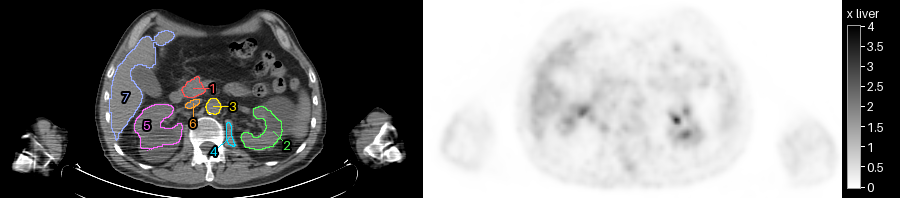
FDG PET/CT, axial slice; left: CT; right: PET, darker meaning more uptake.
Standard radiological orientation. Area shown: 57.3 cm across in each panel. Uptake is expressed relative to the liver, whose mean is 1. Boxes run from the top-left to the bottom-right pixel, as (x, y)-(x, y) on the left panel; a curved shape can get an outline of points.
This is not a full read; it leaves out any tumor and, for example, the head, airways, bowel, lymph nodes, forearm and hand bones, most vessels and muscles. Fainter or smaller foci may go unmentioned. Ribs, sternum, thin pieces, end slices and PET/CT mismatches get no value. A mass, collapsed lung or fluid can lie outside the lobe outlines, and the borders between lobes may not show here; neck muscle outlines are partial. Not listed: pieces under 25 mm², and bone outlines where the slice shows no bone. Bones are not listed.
Abdominal level.
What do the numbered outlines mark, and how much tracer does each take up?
1: pancreas, mean uptake 0.6 times the liver's
2: left kidney, mean uptake 1.0 times the liver's
3: aorta, mean uptake 0.7 times the liver's
4: left psoas
5: right kidney, mean uptake 0.8 times the liver's
6: inferior vena cava
7: liver, here 1.0 times the whole liver's mean
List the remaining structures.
Gallbladder: (131, 65)-(160, 95); mean uptake 0.3 times the liver's
Spleen: (295, 91)-(309, 137)
Left deep back muscles: (215, 157)-(263, 183); mean uptake 0.3 times the liver's
Right deep back muscles: (158, 163)-(203, 182); mean uptake 0.3 times the liver's
Right psoas: (183, 134)-(190, 150)
Increased uptake in or close to the left kidney lies at (250, 117)-(256, 123) and (261, 133)-(265, 136); highest among them: peak uptake 3.4 times the liver's mean. Increased uptake in or close to the right kidney lies at (156, 109)-(163, 114); peak uptake 2.4 times the liver's mean.